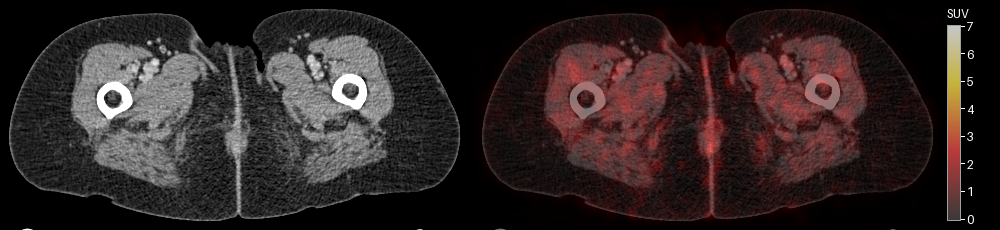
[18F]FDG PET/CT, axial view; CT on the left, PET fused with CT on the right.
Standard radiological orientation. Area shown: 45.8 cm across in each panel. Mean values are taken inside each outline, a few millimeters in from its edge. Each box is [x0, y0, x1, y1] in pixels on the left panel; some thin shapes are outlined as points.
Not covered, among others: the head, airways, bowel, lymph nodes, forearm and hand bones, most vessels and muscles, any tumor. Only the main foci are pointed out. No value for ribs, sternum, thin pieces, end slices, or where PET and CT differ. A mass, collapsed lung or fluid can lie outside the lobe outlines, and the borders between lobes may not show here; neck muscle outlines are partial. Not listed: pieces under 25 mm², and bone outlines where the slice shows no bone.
Level of the upper thighs, below the pelvic bones.
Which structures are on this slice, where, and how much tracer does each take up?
Anatomy and uptake:
- Left gluteus maximus: [309, 123, 377, 178]; SUVmean 0.8
- Right gluteus maximus: [96, 131, 174, 182]; SUVmean 0.8
- Left femur: [332, 74, 366, 108]; SUVmean 1.0
- Right femur: [97, 81, 132, 118]; SUVmean 0.7